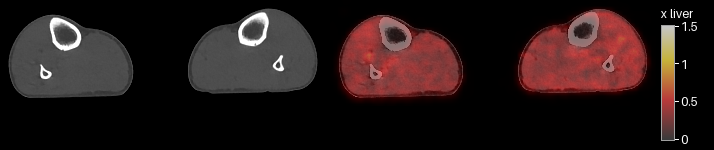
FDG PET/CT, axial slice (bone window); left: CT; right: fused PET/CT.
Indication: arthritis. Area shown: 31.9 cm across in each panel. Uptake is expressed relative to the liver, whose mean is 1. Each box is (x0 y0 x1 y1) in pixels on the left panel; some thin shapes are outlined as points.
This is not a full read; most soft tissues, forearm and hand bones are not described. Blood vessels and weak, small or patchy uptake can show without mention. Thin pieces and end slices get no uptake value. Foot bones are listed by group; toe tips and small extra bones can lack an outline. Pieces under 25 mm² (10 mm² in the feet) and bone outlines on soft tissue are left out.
The slice passes through the lower legs.
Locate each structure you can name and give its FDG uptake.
Outlined structures:
Left fibula: (273 55 284 71)
Right fibula: (39 64 50 78)
Left tibia: (237 10 270 46); mean uptake 0.1 times the liver's
Right tibia: (48 16 81 51); mean uptake 0.1 times the liver's